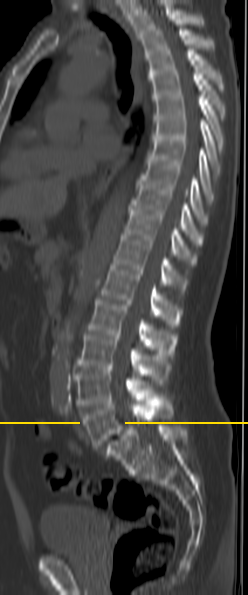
Sagittal CT along the spine; the yellow line, broken over the vertebra, marks the level of the next picture.
The line crosses the L5 vertebral body.
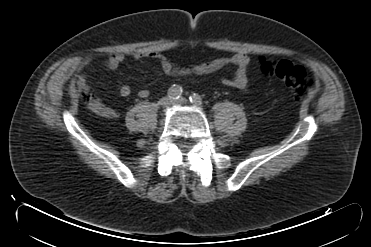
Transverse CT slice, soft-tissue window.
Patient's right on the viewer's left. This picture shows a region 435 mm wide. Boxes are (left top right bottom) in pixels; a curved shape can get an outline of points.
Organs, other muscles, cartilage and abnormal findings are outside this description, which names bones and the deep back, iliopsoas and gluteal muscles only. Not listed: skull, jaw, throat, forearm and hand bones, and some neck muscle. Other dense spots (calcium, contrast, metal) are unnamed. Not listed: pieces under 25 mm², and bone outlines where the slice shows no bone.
[{"structure": "L5 vertebra", "location": "(160 106 210 146) and (166 153 179 173) and (192 164 204 178)"}, {"structure": "left ilium", "location": "outline 309,116 313,119 315,130 308,139 258,166 237,189 228,188 228,180 242,162 277,150"}, {"structure": "right ilium", "location": "outline 65,112 71,115 77,126 96,146 112,154 129,170 134,180 131,186 126,186 100,157 68,130 64,120"}, {"structure": "sacrum", "location": "(213 152 228 165) and (200 150 210 166) and (159 156 171 166) and (143 157 151 164) and (196 158 203 166)"}, {"structure": "left deep back muscles", "location": "(190 179 224 202)"}, {"structure": "right deep back muscles", "location": "(138 170 178 201)"}, {"structure": "left gluteus medius", "location": "outline 300,143 305,144 306,153 297,163 267,179 248,182 257,169"}, {"structure": "right gluteus medius", "location": "outline 71,139 101,159 114,176 109,179 86,164 74,152"}, {"structure": "left psoas", "location": "(213 102 244 138)"}, {"structure": "right psoas", "location": "(127 102 157 133)"}]